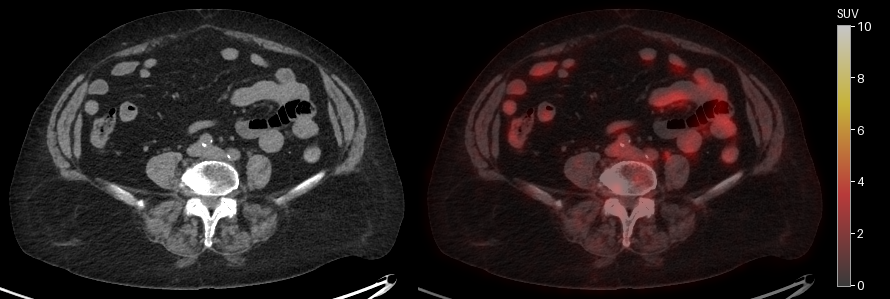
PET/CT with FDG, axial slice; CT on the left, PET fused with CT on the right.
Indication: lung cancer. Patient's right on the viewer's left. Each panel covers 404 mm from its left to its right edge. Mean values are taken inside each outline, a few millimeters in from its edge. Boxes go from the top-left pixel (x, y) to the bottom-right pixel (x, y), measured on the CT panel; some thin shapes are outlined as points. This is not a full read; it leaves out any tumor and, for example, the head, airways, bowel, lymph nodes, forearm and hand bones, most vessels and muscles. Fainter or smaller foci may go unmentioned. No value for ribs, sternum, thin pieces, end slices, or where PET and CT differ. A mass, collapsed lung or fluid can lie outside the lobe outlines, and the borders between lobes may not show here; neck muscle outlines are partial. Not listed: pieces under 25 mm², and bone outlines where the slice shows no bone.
Level of the iliac crests.
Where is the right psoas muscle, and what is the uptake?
At (149, 153) to (179, 187); mean SUV 0.9.
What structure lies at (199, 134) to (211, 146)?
Right common iliac artery.
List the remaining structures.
Left common iliac artery: (226, 148) to (240, 159)
Right paraspinal muscles: (144, 207) to (201, 256); mean SUV 0.8
Left psoas muscle: (247, 155) to (269, 187); mean SUV 0.9
Left common iliac vein: (203, 146) to (225, 158)
Right iliac bone: (110, 185) to (143, 207)
Left paraspinal muscles: (218, 211) to (274, 253); mean SUV 0.7
Right common iliac vein: (187, 143) to (203, 156)
Vertebrae (parts of two levels): (182, 161) to (238, 195) and (185, 199) to (196, 213) and (224, 199) to (235, 213) and outline (196, 203) (200, 203) (210, 216) (222, 203) (232, 213) (217, 220) (209, 246) (205, 244) (203, 219) (191, 212); mean SUV 1.4
Left iliac bone: (290, 173) to (323, 195)